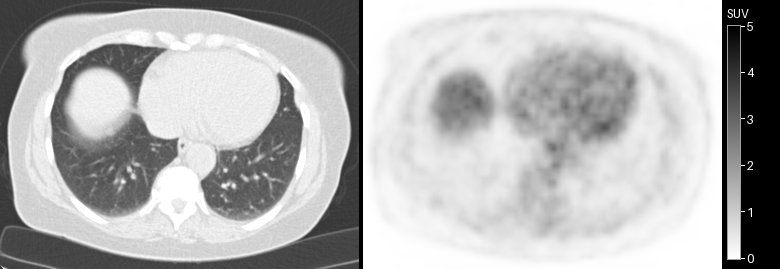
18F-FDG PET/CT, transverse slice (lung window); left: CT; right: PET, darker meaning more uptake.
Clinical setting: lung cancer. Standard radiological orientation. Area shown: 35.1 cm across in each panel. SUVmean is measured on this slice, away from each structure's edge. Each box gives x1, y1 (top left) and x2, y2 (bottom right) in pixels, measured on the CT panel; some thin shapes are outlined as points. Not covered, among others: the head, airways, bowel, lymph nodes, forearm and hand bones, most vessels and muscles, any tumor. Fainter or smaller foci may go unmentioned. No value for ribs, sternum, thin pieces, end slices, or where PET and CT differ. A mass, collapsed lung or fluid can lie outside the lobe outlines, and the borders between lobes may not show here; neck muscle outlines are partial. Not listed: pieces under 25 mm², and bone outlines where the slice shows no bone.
Level of the lung bases and upper abdomen.
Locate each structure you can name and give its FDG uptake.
| Structure | Location | Uptake |
|---|---|---|
| liver | x1=73 y1=72 x2=126 y2=125 | mean SUV 2.5 |
| lower lobe of the left lung | x1=201 y1=123 x2=302 y2=220 | mean SUV 0.6 |
| lower lobe of the right lung | x1=50 y1=84 x2=177 y2=216 | mean SUV 0.6 |
| middle lobe of the right lung | outline 123,43 165,49 142,75 137,107 130,105 129,89 124,81 105,68 84,71 74,82 61,87 64,72 78,58 106,44 | mean SUV 0.4 |
| upper lobe of the left lung | x1=269 y1=74 x2=302 y2=125 | - |
| heart muscle | outline 246,63 263,64 274,75 277,86 274,105 262,130 254,136 238,142 223,142 210,136 206,129 221,134 248,129 258,119 269,97 270,83 266,72 249,68 236,74 205,104 200,122 196,120 193,104 210,81 | mean SUV 2.1 |
| right atrium | x1=141 y1=80 x2=189 y2=133 | mean SUV 1.7 |
| left ventricle | x1=201 y1=69 x2=269 y2=133 | mean SUV 2.2 |
| right ventricle | x1=161 y1=52 x2=248 y2=107 | mean SUV 1.8 |
| aorta | x1=187 y1=143 x2=215 y2=174 | mean SUV 1.7 |
| IVC | x1=147 y1=118 x2=182 y2=137 | - |
| left paraspinal muscles | x1=181 y1=217 x2=229 y2=239 | mean SUV 0.9 |
| right paraspinal muscles | x1=124 y1=215 x2=171 y2=236 | mean SUV 0.7 |
| vertebrae (parts of two levels) | x1=159 y1=168 x2=197 y2=211 and x1=163 y1=209 x2=194 y2=228 | - |
| right ribs | x1=61 y1=52 x2=78 y2=70 and x1=46 y1=95 x2=52 y2=116 and x1=47 y1=138 x2=52 y2=163 and x1=140 y1=191 x2=159 y2=214 and x1=72 y1=198 x2=106 y2=222 | - |
| left ribs | x1=281 y1=68 x2=299 y2=88 and x1=301 y1=104 x2=309 y2=127 and x1=296 y1=151 x2=305 y2=179 and x1=197 y1=193 x2=207 y2=212 and x1=243 y1=208 x2=279 y2=228 | - |